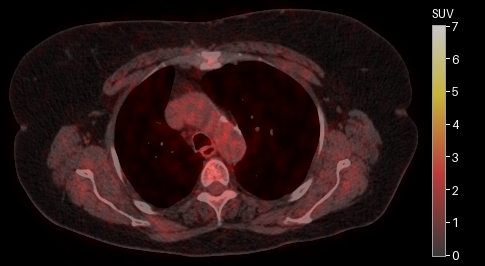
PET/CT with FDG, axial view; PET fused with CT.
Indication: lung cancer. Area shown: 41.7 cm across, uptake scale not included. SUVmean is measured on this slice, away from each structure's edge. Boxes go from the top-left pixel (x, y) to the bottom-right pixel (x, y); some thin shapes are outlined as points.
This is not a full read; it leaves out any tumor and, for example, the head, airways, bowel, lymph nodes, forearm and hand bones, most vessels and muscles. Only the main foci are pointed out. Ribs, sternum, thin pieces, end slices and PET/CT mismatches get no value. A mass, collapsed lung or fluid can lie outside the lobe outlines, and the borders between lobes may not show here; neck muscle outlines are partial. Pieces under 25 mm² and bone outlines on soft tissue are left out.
Chest.
| Structure | Location | Uptake |
|---|---|---|
| lower lobe of the left lung | (234, 154) to (306, 198) | mean SUV 0.4 |
| upper lobe of the left lung | (204, 62) to (318, 167) | mean SUV 0.4 |
| upper lobe of the right lung | (116, 67) to (203, 206) | mean SUV 0.5 |
| aorta | (182, 93) to (246, 163) | mean SUV 1.5 |
| left paraspinal muscles | (224, 201) to (252, 220) | mean SUV 0.5 |
| right paraspinal muscles | (182, 204) to (213, 223) | mean SUV 0.6 |
| left scapula | outline (344, 159) (347, 159) (349, 164) (339, 171) (336, 187) (312, 210) (310, 220) (307, 222) (287, 221) (286, 218) (297, 219) (303, 216) (333, 188) (337, 181) (337, 164) | - |
| right scapula | outline (80, 169) (87, 169) (92, 173) (96, 191) (102, 198) (118, 210) (147, 222) (132, 224) (127, 216) (100, 199) (94, 191) (91, 180) (77, 172) | - |
| sternum | (198, 51) to (222, 69) | - |
| vertebra | (200, 160) to (228, 186) and outline (225, 192) (234, 192) (236, 195) (229, 198) (222, 206) (218, 220) (214, 207) (198, 200) (197, 196) (202, 193) (219, 196) | mean SUV 2.0 |
| right ribs | (145, 64) to (164, 78) and (111, 148) to (123, 181) and (134, 201) to (153, 214) | - |
| left ribs | (259, 58) to (273, 66) and (318, 107) to (323, 152) and (290, 179) to (310, 200) | - |